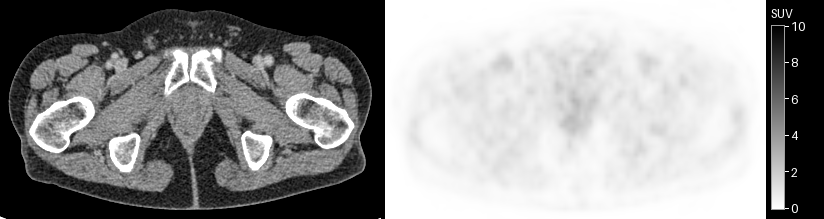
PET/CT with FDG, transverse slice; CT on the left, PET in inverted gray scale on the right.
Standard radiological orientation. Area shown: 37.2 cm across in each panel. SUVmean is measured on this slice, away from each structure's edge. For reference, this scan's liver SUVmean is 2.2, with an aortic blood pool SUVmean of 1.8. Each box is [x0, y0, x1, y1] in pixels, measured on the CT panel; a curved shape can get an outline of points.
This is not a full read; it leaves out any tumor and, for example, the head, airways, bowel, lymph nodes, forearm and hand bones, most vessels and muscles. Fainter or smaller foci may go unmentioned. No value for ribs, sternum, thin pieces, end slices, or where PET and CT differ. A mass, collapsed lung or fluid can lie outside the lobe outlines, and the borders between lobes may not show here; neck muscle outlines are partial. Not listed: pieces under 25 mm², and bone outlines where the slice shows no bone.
Pelvis.
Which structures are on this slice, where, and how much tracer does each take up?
Structures:
Left femoral artery: [265, 55, 273, 64]
Left femoral vein: [255, 56, 262, 64]
Left gluteus maximus: [218, 152, 339, 189]; SUVmean about 0.6
Right gluteus maximus: [49, 153, 170, 189]; SUVmean about 0.7
Left iliopsoas: [275, 65, 308, 88]; SUVmean about 1.0
Right iliopsoas: [71, 65, 103, 92]; SUVmean about 1.0
Left pubic bone: [191, 49, 220, 92]; SUVmean about 1.6
Left ischium: [241, 130, 271, 169]; SUVmean about 1.1
Right ischium: [109, 133, 139, 171]; SUVmean about 1.1
Right pubic body: [165, 50, 187, 95]; SUVmean about 1.5
Left femur: [285, 92, 353, 148]; SUVmean about 0.5
Right femur: [29, 96, 94, 152]; SUVmean about 0.5